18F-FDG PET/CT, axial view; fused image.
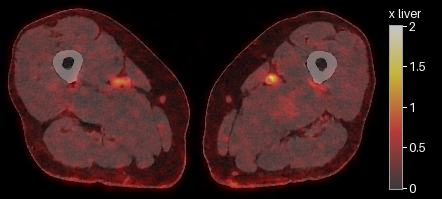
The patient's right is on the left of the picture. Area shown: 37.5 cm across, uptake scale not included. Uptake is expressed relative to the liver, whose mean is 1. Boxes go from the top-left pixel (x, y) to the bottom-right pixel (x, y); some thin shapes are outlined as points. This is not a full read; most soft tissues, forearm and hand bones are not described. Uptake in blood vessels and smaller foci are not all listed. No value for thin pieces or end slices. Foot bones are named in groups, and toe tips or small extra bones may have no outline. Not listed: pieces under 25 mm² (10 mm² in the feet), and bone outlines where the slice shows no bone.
Thigh level.
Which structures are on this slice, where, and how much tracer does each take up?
The left femur is at (306, 49) to (338, 83), mean uptake 0.1 times the liver's. Right femur, (53, 49) to (83, 82), mean uptake 0.1 times the liver's.
There is a focus of increased uptake in the left thigh (peak uptake 1.5 times the liver's mean), at (267, 74) to (277, 82). A blood vessel, other physiologic uptake, inflammation or a lesion can look like this.